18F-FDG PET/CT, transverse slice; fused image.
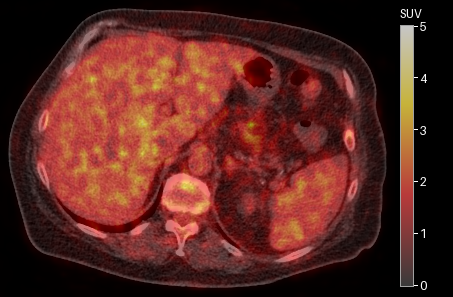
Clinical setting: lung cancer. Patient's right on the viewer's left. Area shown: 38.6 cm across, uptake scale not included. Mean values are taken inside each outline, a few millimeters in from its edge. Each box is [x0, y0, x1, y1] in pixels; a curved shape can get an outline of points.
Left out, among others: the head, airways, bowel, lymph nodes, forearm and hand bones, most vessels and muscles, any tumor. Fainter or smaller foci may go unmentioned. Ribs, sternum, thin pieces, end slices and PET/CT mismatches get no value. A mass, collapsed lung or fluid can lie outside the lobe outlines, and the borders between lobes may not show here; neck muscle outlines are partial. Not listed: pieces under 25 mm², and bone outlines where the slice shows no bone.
Level of the lung bases and upper abdomen.
| Structure | Location | Uptake |
|---|---|---|
| left adrenal gland | [226, 155, 247, 170] | - |
| right adrenal gland | [154, 160, 160, 168] | - |
| left kidney | [237, 189, 260, 216] | - |
| liver | [44, 34, 257, 224] | SUVmean 2.1 |
| right lower lobe | outline 157,202 156,203 156,205 154,206 153,211 151,212 150,216 148,216 147,217 141,217 139,221 138,221 136,223 136,224 135,224 133,226 133,227 129,228 128,230 123,230 122,231 112,231 111,230 103,230 102,228 92,227 91,225 89,225 88,224 84,224 83,222 77,221 77,220 75,219 75,218 73,216 72,216 72,215 76,215 76,216 78,218 80,218 80,219 81,220 83,220 84,222 90,222 91,223 94,223 95,225 100,225 101,226 111,226 111,227 113,228 114,226 123,226 124,225 128,225 129,223 134,222 135,220 139,220 140,218 142,217 143,215 144,215 146,213 146,212 147,212 149,210 149,209 150,209 152,207 152,206 153,206 155,204 155,203 | - |
| pancreas | [238, 121, 248, 134] | - |
| spleen | [269, 154, 347, 250] | SUVmean 2.0, similar to the liver |
| stomach | [235, 54, 279, 108] | SUVmean 1.1, below the liver |
| aorta | [188, 151, 211, 174] | SUVmean 1.9, similar to the liver |
| inferior vena cava | [152, 140, 177, 157] | SUVmean 1.8, similar to the liver |
| portal and splenic vein | [160, 105, 171, 113] | - |
| left deep back muscles | [188, 235, 239, 270] | SUVmean 0.8 |
| right deep back muscles | [115, 229, 174, 261] | SUVmean 1.0 |
| vertebrae (parts of two levels) | [166, 174, 208, 193] and [171, 208, 196, 213] and [166, 220, 173, 227] and [166, 223, 193, 254] and [191, 223, 197, 233] | - |
| right ribs | [66, 63, 73, 73] and [38, 109, 48, 130] and [37, 161, 48, 187] and [77, 223, 105, 237] and [129, 223, 148, 234] | - |
| left ribs | [345, 129, 354, 150] and [348, 178, 357, 199] and [223, 240, 242, 254] and [277, 246, 311, 261] | - |